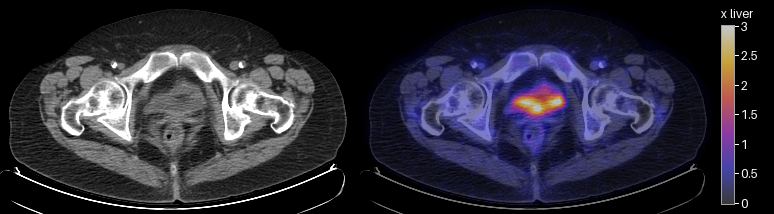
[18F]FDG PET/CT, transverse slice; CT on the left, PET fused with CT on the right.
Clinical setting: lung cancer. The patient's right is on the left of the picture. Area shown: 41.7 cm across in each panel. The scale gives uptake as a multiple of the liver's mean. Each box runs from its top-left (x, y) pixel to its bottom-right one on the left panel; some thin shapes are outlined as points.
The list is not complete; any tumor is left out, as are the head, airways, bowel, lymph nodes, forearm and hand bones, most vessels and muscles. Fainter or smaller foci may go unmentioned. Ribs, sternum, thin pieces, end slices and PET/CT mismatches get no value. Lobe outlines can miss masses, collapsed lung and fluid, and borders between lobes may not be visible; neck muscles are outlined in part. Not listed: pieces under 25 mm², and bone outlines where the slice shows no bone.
Pelvis.
On this slice:
- Urinary bladder: (148, 79) to (205, 113); peak above 3 times the liver's mean, the top of the scale
- Left femoral artery: (239, 61) to (246, 67)
- Right femoral artery: (110, 61) to (115, 67)
- Left femoral vein: (229, 61) to (238, 69)
- Right femoral vein: (118, 63) to (123, 69)
- Left gluteus maximus: outline (289, 133) (293, 135) (292, 141) (280, 152) (258, 164) (201, 183) (190, 180) (190, 172) (194, 168) (218, 155); mean uptake 0.2 times the liver's
- Right gluteus maximus: outline (56, 132) (68, 139) (118, 149) (156, 170) (160, 175) (160, 182) (154, 186) (142, 183) (85, 159) (60, 143) (55, 136); mean uptake 0.3 times the liver's
- Right gluteus medius: (47, 107) to (57, 117)
- Left iliopsoas: (251, 69) to (273, 90); mean uptake 0.3 times the liver's
- Right iliopsoas: (81, 66) to (103, 83); mean uptake 0.4 times the liver's
- Left acetabulum, ischium and pubic bone: outline (192, 52) (207, 56) (233, 83) (227, 93) (228, 102) (240, 108) (250, 120) (237, 137) (229, 140) (224, 137) (224, 92) (220, 82) (217, 79) (203, 80) (195, 71) (198, 63) (195, 59) (181, 62) (184, 54); mean uptake 0.5 times the liver's
- Right hip bone: outline (164, 52) (173, 55) (173, 64) (148, 82) (138, 81) (132, 89) (127, 122) (131, 138) (127, 140) (101, 123) (99, 118) (113, 112) (125, 101) (127, 93) (118, 80) (141, 69) (153, 53); mean uptake 0.6 times the liver's
- Left femur: (232, 83) to (293, 132); mean uptake 0.3 times the liver's
- Right femur: (61, 80) to (123, 134); mean uptake 0.3 times the liver's
On PET there is increased uptake at (155, 96) to (202, 113), in or next to the urinary bladder (peak above 3 times the liver's mean, the top of the scale).